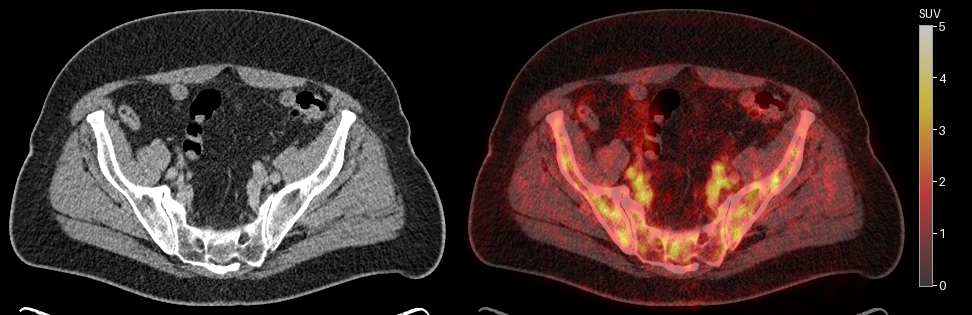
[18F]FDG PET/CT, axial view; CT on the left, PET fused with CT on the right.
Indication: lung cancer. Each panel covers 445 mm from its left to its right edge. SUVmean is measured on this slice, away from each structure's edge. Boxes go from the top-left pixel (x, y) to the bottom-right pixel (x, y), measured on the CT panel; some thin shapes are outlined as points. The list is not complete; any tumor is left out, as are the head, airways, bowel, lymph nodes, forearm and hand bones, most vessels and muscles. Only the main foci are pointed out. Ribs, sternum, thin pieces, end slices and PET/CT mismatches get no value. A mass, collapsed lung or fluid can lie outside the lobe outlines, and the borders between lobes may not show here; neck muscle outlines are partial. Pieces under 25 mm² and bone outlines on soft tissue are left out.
Pelvic level.
On this slice:
- Left iliac artery: (270, 171) to (280, 182)
- Right iliac artery: (167, 168) to (177, 176)
- Left iliac vein: (254, 169) to (269, 184)
- Right iliac vein: (179, 160) to (183, 167)
- Left gluteus maximus: outline (388, 216) (398, 217) (398, 227) (387, 238) (341, 245) (301, 259) (278, 272) (268, 272) (271, 260) (325, 229) (355, 220); SUVmean 0.7
- Right gluteus maximus: outline (57, 217) (106, 229) (148, 250) (164, 254) (177, 272) (167, 272) (73, 238) (59, 227); SUVmean 0.7
- Left gluteus medius: (307, 137) to (392, 227); SUVmean 1.0
- Right gluteus medius: (51, 143) to (138, 230); SUVmean 0.9
- Left gluteus minimus: outline (355, 123) (364, 133) (355, 170) (337, 190) (316, 201) (315, 197) (341, 170) (348, 129); SUVmean 1.2
- Right gluteus minimus: outline (84, 129) (89, 129) (92, 136) (96, 162) (124, 202) (111, 198) (91, 178) (82, 156) (81, 134); SUVmean 1.0
- Left iliopsoas: (274, 116) to (341, 181); SUVmean 1.1
- Right iliopsoas: (110, 128) to (167, 184); SUVmean 1.1
- Left ilium: outline (345, 109) (355, 118) (347, 129) (340, 170) (310, 199) (277, 247) (271, 249) (265, 228) (271, 197) (285, 186) (309, 176) (321, 164) (338, 135); SUVmean 2.4
- Right ilium: outline (96, 111) (103, 111) (104, 125) (121, 172) (137, 185) (160, 188) (160, 204) (173, 237) (167, 252) (154, 241) (127, 197) (114, 187) (102, 170) (97, 158) (96, 134) (87, 118); SUVmean 2.4
- Sacrum: (162, 194) to (270, 273); SUVmean 2.1